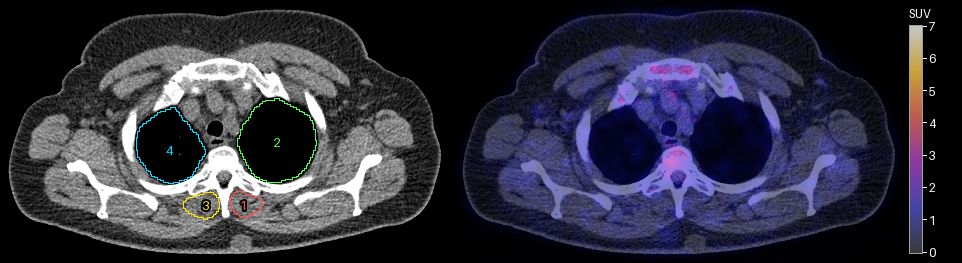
18F-FDG PET/CT, axial view; left: CT; right: fused PET/CT.
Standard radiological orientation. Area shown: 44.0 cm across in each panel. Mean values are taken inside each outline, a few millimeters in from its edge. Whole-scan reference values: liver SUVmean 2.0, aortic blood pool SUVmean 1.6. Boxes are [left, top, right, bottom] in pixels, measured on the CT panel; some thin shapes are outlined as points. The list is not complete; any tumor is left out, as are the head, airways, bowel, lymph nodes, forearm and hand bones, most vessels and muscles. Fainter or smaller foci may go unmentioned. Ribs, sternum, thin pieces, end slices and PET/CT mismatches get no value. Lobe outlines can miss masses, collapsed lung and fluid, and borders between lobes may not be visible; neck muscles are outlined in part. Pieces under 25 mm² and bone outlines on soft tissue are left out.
The slice passes through the thoracic inlet.
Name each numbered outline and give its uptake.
1: left paraspinal muscles, mean SUV 0.7
2: upper lobe of the left lung, mean SUV 0.4, well below the liver
3: right paraspinal muscles, mean SUV 0.7
4: upper lobe of the right lung, mean SUV 0.5, well below the liver
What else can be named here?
Left clavicle: [244, 80, 252, 89]
Right clavicle: [188, 83, 199, 92]
Left scapula: outline 373,153 380,155 381,159 364,174 358,194 358,214 353,213 355,202 352,195 344,190 334,189 296,202 304,194 319,193 347,182 355,175 363,158; mean SUV 1.1
Right scapula: outline 77,159 84,161 94,176 108,186 153,196 156,201 154,208 132,194 119,191 106,201 107,216 100,217 101,202 97,191 83,173 67,167; mean SUV 0.9
Sternum: [194, 58, 247, 80]
Vertebrae (parts of two levels): [208, 146, 238, 168] and [190, 171, 218, 194] and [230, 171, 258, 194] and [217, 186, 232, 216]; mean SUV 2.3
Right ribs: [154, 83, 181, 111] and [123, 115, 135, 160] and outline 206,165 207,174 187,190 178,193 159,193 140,182 159,186 182,183 198,174
Left ribs: [260, 74, 289, 100] and [307, 95, 324, 131] and outline 240,165 248,175 264,183 287,184 303,178 310,179 292,190 278,193 266,191 244,179 238,171